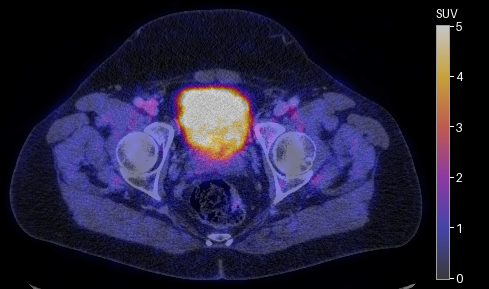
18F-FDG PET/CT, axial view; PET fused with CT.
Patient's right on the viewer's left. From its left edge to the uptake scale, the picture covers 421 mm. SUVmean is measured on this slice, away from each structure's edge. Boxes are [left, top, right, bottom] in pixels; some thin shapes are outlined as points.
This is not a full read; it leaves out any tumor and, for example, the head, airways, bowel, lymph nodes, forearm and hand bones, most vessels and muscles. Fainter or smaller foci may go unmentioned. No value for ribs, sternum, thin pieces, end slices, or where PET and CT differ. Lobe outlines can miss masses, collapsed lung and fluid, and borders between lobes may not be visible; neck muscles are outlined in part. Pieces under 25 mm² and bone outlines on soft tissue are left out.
Pelvic level.
| Structure | Location | Uptake |
|---|---|---|
| urinary bladder | [183, 88, 247, 146] | peak above SUV 5, the top of the scale |
| left femoral artery | [289, 96, 299, 106] | - |
| right femoral artery | [133, 98, 143, 106] | - |
| left femoral vein | [274, 102, 288, 115] | - |
| right external iliac or femoral vein | [144, 101, 157, 115] | - |
| left gluteus maximus | [243, 190, 368, 252] | SUVmean 0.6 |
| right gluteus maximus | [67, 190, 191, 252] | SUVmean 0.6 |
| left gluteus medius | [329, 173, 357, 195] | - |
| right gluteus medius | [55, 142, 99, 194] | SUVmean 0.9 |
| left gluteus minimus | outline 337,139 340,139 340,149 336,163 326,180 322,184 318,184 318,178 327,159 334,151 | - |
| right gluteus minimus | [92, 155, 120, 186] | - |
| left iliopsoas | [290, 99, 343, 128] | SUVmean 0.9 |
| right iliopsoas | [100, 101, 142, 126] | SUVmean 1.1 |
| left acetabulum and superior pubic ramus | outline 260,122 276,122 285,129 286,134 277,144 276,152 286,167 310,167 311,170 308,181 276,203 274,175 255,134 255,125 | SUVmean 0.9 |
| right hip bone around the acetabulum | [121, 122, 173, 200] | SUVmean 0.7 |
| sacrum | [206, 233, 231, 245] | - |
| left femur | [272, 131, 316, 174] | SUVmean 0.5 |
| right femur | [115, 131, 157, 174] | SUVmean 0.6 |